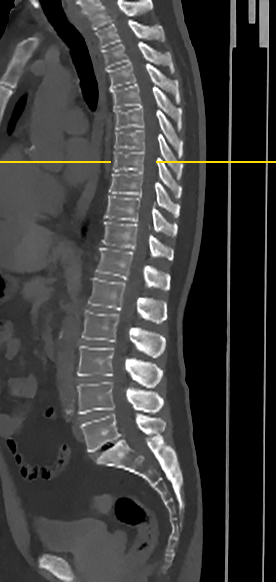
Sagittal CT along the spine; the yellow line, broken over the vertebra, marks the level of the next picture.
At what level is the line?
The line runs through the body of T8.
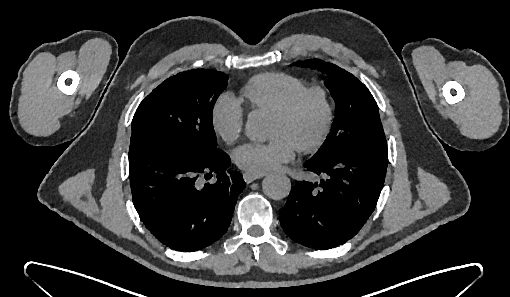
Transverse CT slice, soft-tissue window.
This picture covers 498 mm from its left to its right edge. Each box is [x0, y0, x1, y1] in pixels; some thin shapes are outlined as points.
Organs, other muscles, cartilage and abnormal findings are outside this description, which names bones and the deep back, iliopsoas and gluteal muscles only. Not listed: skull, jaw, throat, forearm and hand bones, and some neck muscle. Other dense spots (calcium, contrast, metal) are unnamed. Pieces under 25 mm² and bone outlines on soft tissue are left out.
Structures:
- Part of T7: [254, 249, 258, 262]
- T8 vertebra: [237, 195, 272, 231] and [224, 234, 287, 254]
- Left 5th rib: [361, 75, 385, 111]
- Left 6th rib: [387, 136, 395, 165]
- Left 7th rib: [373, 186, 388, 220]
- Left 8th rib: [303, 244, 349, 257]
- Right 5th rib: [125, 92, 141, 126]
- Right 6th rib: [121, 153, 128, 180]
- Right 7th rib: [127, 201, 141, 231]
- Right 8th rib: [165, 250, 210, 260]
- Sternum: [237, 54, 269, 67]
- Left humerus: [443, 80, 465, 104]
- Right humerus: [56, 69, 78, 93]
- Left deep back muscles: [261, 246, 305, 269]
- Right deep back muscles: [209, 246, 251, 268]